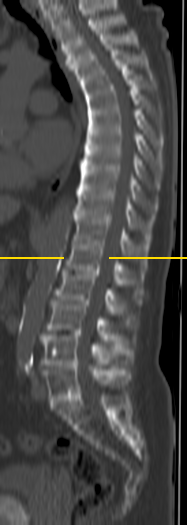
Sagittal CT along the spine; the yellow line, broken over the vertebra, marks the level of the next picture.
The line crosses the L1 vertebral body.
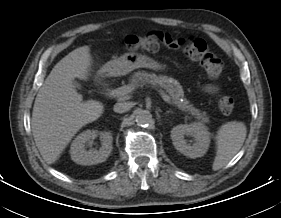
CT, axial slice, soft-tissue window.
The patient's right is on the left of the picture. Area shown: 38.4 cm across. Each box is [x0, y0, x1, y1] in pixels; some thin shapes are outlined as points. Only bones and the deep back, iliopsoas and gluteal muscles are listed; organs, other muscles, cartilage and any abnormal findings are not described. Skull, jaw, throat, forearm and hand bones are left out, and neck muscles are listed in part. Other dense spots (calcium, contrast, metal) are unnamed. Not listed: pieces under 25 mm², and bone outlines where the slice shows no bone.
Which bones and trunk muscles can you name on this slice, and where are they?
| Structure | Location |
|---|---|
| part of T12 | [139, 171, 147, 189] |
| L1 vertebra | [126, 132, 157, 177] |
| left 9th rib | [243, 74, 249, 82] |
| left 10th rib | [252, 104, 256, 117] |
| left 11th rib | [226, 151, 243, 167] |
| left 12th rib | [175, 172, 192, 179] |
| right 9th rib | [33, 75, 41, 87] |
| right 10th rib | [24, 114, 29, 131] |
| right 11th rib | [49, 169, 70, 181] |
| right 12th rib | [104, 172, 115, 179] |
| left deep back muscles | [150, 171, 199, 193] |
| right deep back muscles | [91, 175, 138, 196] |